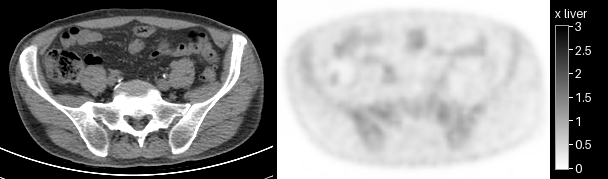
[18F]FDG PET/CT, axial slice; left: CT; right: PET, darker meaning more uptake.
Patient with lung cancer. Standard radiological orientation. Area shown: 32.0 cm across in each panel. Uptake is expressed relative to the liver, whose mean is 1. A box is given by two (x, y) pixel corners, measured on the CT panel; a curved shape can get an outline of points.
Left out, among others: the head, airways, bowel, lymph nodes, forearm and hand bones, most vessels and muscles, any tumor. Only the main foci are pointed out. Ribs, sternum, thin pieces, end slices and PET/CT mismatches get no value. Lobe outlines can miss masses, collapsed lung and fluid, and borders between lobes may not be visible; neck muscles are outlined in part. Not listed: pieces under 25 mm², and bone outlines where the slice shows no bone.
Pelvis.
On this slice:
Right iliac artery: (110, 70)-(118, 75)
Left iliac vein: (156, 79)-(169, 90)
Right iliac vein: (107, 76)-(115, 85)
Left deep back muscles: (145, 134)-(167, 156); mean uptake 0.4 times the liver's
Right deep back muscles: (110, 136)-(136, 157); mean uptake 0.4 times the liver's
Left gluteus maximus: (193, 119)-(238, 152); mean uptake 0.3 times the liver's
Right gluteus maximus: (47, 129)-(84, 153); mean uptake 0.3 times the liver's
Left gluteus medius: outline (249, 62) (255, 65) (259, 79) (246, 105) (240, 111) (202, 128) (212, 109) (241, 82); mean uptake 0.3 times the liver's
Right gluteus medius: outline (20, 84) (68, 119) (76, 131) (71, 132) (39, 120) (22, 96); mean uptake 0.4 times the liver's
Left iliacus: outline (229, 53) (230, 71) (223, 86) (202, 100) (192, 100) (190, 95) (194, 91) (220, 79); mean uptake 0.3 times the liver's
Left psoas: (168, 60)-(193, 86); mean uptake 0.3 times the liver's
Right psoas: (81, 66)-(106, 92); mean uptake 0.4 times the liver's
Right iliacus: (56, 96)-(85, 105)
Left ilium: outline (233, 35) (239, 35) (246, 40) (237, 79) (206, 112) (188, 147) (173, 153) (169, 143) (171, 130) (191, 106) (212, 98) (229, 78) (233, 60); mean uptake 0.8 times the liver's
Right ilium: outline (30, 46) (36, 48) (37, 78) (45, 91) (58, 103) (70, 108) (79, 108) (87, 103) (88, 113) (106, 134) (108, 144) (104, 156) (93, 153) (72, 120) (27, 84) (20, 69) (20, 55); mean uptake 0.9 times the liver's
Sacrum: (87, 90)-(189, 145); mean uptake 0.9 times the liver's